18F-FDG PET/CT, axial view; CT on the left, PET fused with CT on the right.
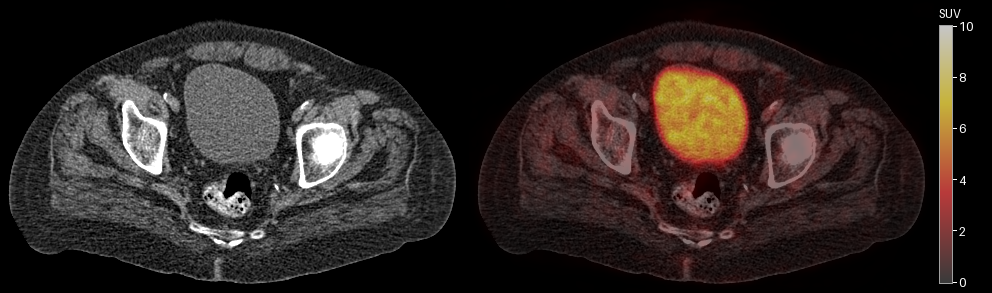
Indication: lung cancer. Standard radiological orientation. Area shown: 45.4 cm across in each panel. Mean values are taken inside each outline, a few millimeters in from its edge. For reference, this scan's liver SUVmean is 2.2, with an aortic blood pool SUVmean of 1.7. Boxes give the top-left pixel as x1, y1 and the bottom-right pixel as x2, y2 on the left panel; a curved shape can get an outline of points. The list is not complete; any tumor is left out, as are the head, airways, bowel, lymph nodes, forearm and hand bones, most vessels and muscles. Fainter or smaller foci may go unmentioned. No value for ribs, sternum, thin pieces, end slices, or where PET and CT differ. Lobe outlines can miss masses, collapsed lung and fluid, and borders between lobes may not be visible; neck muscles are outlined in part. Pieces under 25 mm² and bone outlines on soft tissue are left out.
Pelvic level.
Outlined structures:
Urinary bladder: x1=186 y1=67 x2=278 y2=158; peak SUV 8.0 in this picture
Left external iliac or femoral artery: x1=301 y1=100 x2=313 y2=110
Right external iliac or femoral artery: x1=163 y1=92 x2=171 y2=101
Left external iliac or femoral vein: x1=292 y1=108 x2=302 y2=121
Right external iliac or femoral vein: x1=169 y1=97 x2=179 y2=111
Left gluteus maximus: x1=263 y1=191 x2=405 y2=248; SUVmean 0.5
Right gluteus maximus: x1=53 y1=180 x2=193 y2=245; SUVmean 0.5
Left gluteus medius: x1=357 y1=142 x2=402 y2=195; SUVmean 0.5
Right gluteus medius: x1=55 y1=114 x2=103 y2=179; SUVmean 0.8
Left gluteus minimus: outline 369,131 379,136 370,158 351,181 335,184; SUVmean 0.8
Right gluteus minimus: outline 97,109 103,112 109,131 134,167 118,164 90,139 90,117; SUVmean 1.0
Left iliopsoas: x1=307 y1=97 x2=366 y2=121; SUVmean 0.8
Right iliopsoas: x1=109 y1=80 x2=165 y2=119; SUVmean 0.9
Left ilium and acetabulum: x1=295 y1=122 x2=346 y2=187; SUVmean 0.8
Right ilium and acetabulum: x1=123 y1=100 x2=166 y2=173; SUVmean 1.1
Sacrum: x1=190 y1=222 x2=243 y2=247 and x1=250 y1=229 x2=263 y2=238; SUVmean 0.8